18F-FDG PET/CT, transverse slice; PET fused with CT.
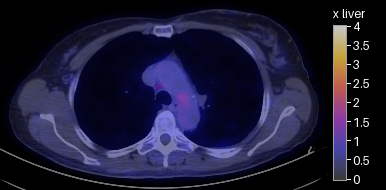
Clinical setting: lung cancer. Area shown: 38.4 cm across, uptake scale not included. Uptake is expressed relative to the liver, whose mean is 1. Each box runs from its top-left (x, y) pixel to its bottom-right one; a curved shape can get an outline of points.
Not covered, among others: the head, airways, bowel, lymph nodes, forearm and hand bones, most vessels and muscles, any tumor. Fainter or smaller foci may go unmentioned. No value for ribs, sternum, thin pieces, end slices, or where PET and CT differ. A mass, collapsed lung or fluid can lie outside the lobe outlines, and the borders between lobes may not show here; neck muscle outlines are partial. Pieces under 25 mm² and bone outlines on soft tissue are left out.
Chest.
| Structure | Location | Uptake |
|---|---|---|
| left lower lobe | (184, 125) to (246, 146) | mean uptake 0.4 times the liver's |
| left upper lobe | (172, 29) to (262, 133) | mean uptake 0.2 times the liver's |
| right upper lobe | (74, 33) to (171, 149) | mean uptake 0.2 times the liver's |
| aorta | (156, 60) to (199, 128) | mean uptake 0.8 times the liver's |
| left deep back muscles | (170, 151) to (196, 166) | mean uptake 0.5 times the liver's |
| right deep back muscles | (136, 151) to (161, 166) | mean uptake 0.5 times the liver's |
| left scapula | outline (289, 106) (293, 107) (294, 109) (292, 112) (279, 121) (276, 130) (267, 140) (258, 145) (250, 154) (248, 154) (259, 142) (267, 138) (274, 131) (281, 113) | - |
| right scapula | outline (41, 114) (50, 114) (53, 117) (58, 134) (85, 155) (96, 159) (98, 163) (85, 162) (83, 156) (75, 148) (64, 142) (56, 134) (53, 124) (41, 117) | - |
| sternum | (153, 25) to (173, 36) | - |
| vertebrae (parts of two levels) | (157, 111) to (171, 118) and outline (171, 116) (175, 124) (174, 136) (193, 150) (187, 152) (155, 148) (140, 154) (138, 149) (155, 135) (156, 120) and (161, 150) to (168, 165) | - |
| right ribs | (69, 80) to (76, 104) and (76, 128) to (93, 148) and outline (152, 129) (154, 130) (153, 136) (134, 150) (120, 155) (109, 155) (110, 151) (120, 150) (144, 139) | - |
| left ribs | (235, 39) to (254, 57) and (259, 93) to (268, 126) and outline (177, 128) (188, 140) (203, 148) (238, 150) (224, 157) (211, 155) (182, 141) (177, 136) | - |